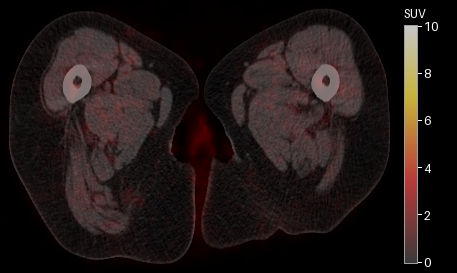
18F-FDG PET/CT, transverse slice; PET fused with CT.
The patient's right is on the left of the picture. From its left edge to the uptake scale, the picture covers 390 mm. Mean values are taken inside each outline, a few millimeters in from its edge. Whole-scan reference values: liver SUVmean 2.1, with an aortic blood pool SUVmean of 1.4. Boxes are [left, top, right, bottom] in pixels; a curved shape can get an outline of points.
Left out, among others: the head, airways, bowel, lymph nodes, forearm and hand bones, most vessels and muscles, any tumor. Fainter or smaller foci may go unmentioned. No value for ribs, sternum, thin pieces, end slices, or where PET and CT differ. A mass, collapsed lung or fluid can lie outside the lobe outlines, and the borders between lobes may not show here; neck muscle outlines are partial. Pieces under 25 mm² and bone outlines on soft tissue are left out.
Level of the upper thighs, below the pelvic bones.
Structures:
- Right gluteus maximus: [69, 150, 117, 228]; SUVmean 0.6
- Left femur: [312, 64, 339, 101]; SUVmean 0.6
- Right femur: [63, 64, 90, 102]; SUVmean 0.6